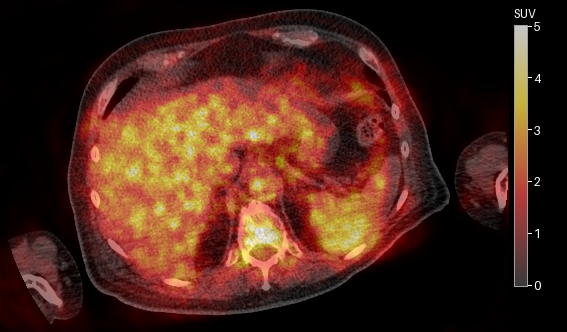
FDG PET/CT, axial slice; fused image.
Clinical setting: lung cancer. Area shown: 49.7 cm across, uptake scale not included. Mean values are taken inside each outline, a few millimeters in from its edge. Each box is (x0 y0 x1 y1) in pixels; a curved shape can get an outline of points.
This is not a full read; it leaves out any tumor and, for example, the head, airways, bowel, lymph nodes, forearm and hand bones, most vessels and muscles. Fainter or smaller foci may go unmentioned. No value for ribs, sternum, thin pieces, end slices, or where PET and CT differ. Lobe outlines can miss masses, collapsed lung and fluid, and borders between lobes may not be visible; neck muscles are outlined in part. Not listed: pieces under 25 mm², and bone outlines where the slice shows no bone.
Lower chest and upper abdomen.
Outlined structures:
Left adrenal gland: (292 181 296 189)
Liver: (97 76 305 277); SUVmean 2.6
Right middle lobe: (106 81 130 114)
Left upper lobe: (369 72 379 83)
Spleen: (311 155 401 254); SUVmean 2.8, similar to the liver
Stomach: (300 106 339 166); SUVmean 1.9, below the liver
Aorta: (249 167 280 200); SUVmean 2.7, similar to the liver
Inferior vena cava: (209 163 228 180); SUVmean 2.5, similar to the liver
Portal and splenic vein: (323 175 339 186)
Left deep back muscles: (272 261 331 288); SUVmean 1.1
Right deep back muscles: (195 267 259 296); SUVmean 1.2
Left humerus: (496 170 507 208)
Right humerus: (23 274 61 305); SUVmean 0.7
Vertebra: (237 201 285 289); SUVmean 2.4 outside the focus
Right ribs: (98 89 113 111) and (92 146 97 160) and (91 190 99 205) and (108 240 125 256) and (226 251 237 265) and (163 280 187 285)
Left ribs: (364 55 377 69) and (392 104 397 117) and (402 141 407 155) and (397 190 407 209) and (289 242 302 256) and (345 244 365 259)
Focal uptake in the spine, at (246 223 278 245): peak above SUV 5, the top of the scale.